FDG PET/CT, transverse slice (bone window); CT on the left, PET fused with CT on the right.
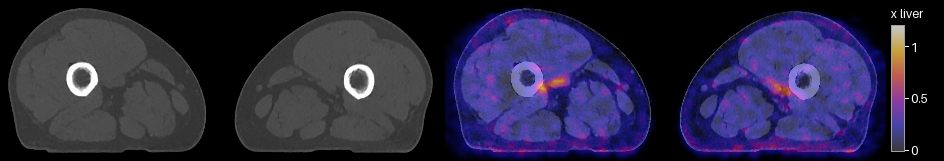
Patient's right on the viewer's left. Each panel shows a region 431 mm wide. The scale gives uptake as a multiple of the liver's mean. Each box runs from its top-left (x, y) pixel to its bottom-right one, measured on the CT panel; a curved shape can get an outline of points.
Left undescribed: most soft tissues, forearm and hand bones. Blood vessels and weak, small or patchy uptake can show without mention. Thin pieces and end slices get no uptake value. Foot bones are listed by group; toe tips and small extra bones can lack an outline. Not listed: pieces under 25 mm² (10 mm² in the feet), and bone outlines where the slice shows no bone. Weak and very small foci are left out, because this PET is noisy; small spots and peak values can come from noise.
Thighs.
Left femur, (343, 63) to (375, 99), mean uptake 0.2 times the liver's. The right femur is at (65, 60) to (97, 96), mean uptake 0.2 times the liver's.